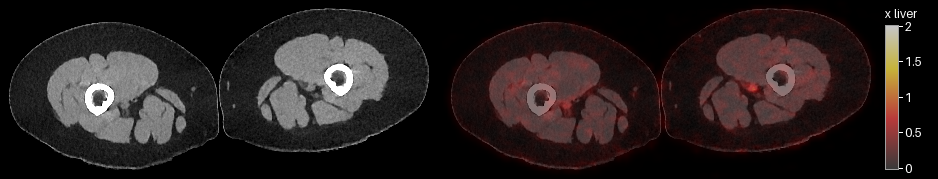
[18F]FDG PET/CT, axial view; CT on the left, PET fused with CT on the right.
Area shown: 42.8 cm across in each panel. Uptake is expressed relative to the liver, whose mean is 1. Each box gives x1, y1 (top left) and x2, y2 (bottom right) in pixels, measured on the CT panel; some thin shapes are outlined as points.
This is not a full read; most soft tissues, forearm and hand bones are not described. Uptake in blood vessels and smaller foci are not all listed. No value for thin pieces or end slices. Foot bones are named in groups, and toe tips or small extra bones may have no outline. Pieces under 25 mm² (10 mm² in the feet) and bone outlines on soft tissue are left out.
Thighs.
[{"structure": "left femur", "location": "x1=325 y1=63 x2=353 y2=94", "uptake": "mean uptake 0.2 times the liver's"}, {"structure": "right femur", "location": "x1=84 y1=83 x2=113 y2=114", "uptake": "mean uptake 0.2 times the liver's"}]